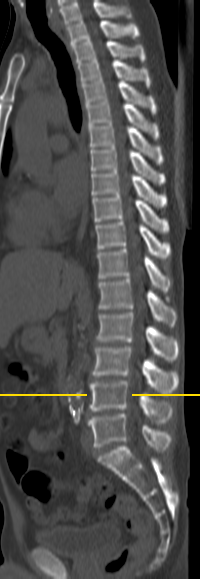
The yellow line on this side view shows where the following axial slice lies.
The slice is at L4.
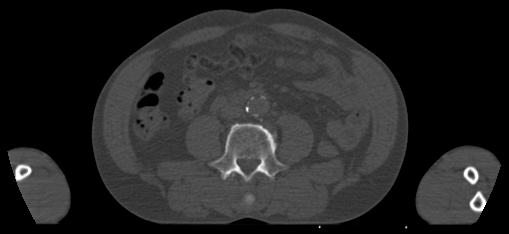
Axial CT, bone window.
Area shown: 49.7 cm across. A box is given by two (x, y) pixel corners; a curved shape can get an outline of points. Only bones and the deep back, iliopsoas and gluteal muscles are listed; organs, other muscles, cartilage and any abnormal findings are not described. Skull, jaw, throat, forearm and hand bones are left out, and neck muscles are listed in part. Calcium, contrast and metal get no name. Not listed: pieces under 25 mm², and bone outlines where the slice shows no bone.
Part of L3 at (248, 195)-(253, 201). L4 vertebra at (211, 125)-(287, 181). The left deep back muscles are at (255, 172)-(322, 213). The right deep back muscles are at (172, 172)-(242, 213). Left psoas at (280, 115)-(311, 160). Right psoas: (186, 115)-(220, 157).